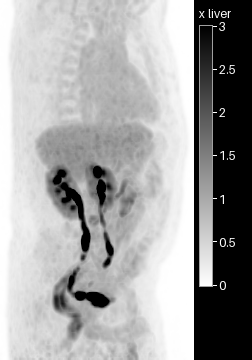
FDG PET maximum intensity projection (MIP), right anterior oblique view, rotated 60°, from the shoulders to the upper thighs; darker means more uptake.
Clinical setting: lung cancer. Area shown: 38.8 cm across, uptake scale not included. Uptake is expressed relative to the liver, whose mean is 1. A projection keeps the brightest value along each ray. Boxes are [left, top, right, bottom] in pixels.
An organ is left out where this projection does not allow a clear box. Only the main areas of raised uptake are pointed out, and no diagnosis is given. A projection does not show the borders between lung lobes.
| Structure | Location | Uptake |
|---|---|---|
| liver | [34, 117, 157, 188] | around 1.1 on the scale as projected |
| left kidney | [80, 154, 118, 218] | peak above the display maximum of 3 x liver |
| right kidney | [41, 162, 84, 223] | peak above the display maximum of 3 x liver |
| bladder | [65, 277, 116, 310] | peak above the display maximum of 3 x liver |
Further increased uptake at [102, 232, 113, 268], [52, 292, 66, 310] and [80, 254, 86, 260] (brightest of these: peak above the display maximum of 3 x liver) lies outside the named organs, though on this projection it may overlap them. There is also increased uptake at [69, 189, 90, 253] and [68, 267, 79, 280] on this projection (brightest of these: peak above the display maximum of 3 x liver).